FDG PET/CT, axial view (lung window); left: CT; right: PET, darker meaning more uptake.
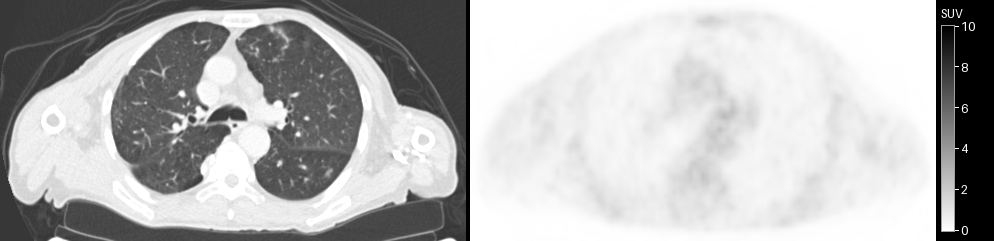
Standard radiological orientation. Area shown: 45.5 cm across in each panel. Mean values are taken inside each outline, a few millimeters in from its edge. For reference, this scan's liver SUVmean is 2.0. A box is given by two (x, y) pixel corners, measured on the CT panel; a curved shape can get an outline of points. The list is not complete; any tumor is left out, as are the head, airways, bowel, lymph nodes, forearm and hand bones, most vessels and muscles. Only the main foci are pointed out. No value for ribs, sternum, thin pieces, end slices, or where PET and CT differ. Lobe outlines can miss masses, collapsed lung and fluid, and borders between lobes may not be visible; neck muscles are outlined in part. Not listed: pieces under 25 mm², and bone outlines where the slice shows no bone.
The slice passes through the chest.
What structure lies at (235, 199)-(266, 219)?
Left deep back muscles, SUVmean 0.9.
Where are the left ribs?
At (319, 34)-(346, 61) and (361, 86)-(369, 108) and (358, 125)-(366, 151) and (313, 171)-(349, 207) and (249, 173)-(253, 181).
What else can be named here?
Left scapula: outline (344, 196) (347, 196) (350, 201) (344, 209) (312, 224) (307, 223) (308, 219) (319, 216) (331, 204); SUVmean 1.2
Right deep back muscles: (190, 195)-(226, 218); SUVmean 1.0
Left lower lobe: (255, 137)-(351, 200); SUVmean 0.5, well below the liver
Right upper lobe: (110, 21)-(229, 167); SUVmean 0.5, well below the liver
Left humerus: (412, 127)-(434, 152); SUVmean 0.7
Right lower lobe: (132, 125)-(229, 194); SUVmean 0.5, well below the liver
Left upper lobe: (235, 20)-(362, 153); SUVmean 0.5, well below the liver
Vertebrae (parts of two levels): (224, 143)-(237, 148) and (196, 148)-(263, 202) and (229, 209)-(232, 218); SUVmean 1.5
Right scapula: outline (115, 181) (151, 210) (152, 217) (148, 218) (117, 196) (113, 188); SUVmean 1.2
Right ribs: (129, 35)-(157, 64) and (104, 92)-(111, 114) and (105, 131)-(115, 157) and (205, 169)-(214, 182) and (127, 178)-(154, 202)
Aorta: (238, 126)-(269, 156) and (206, 55)-(235, 84); SUVmean 1.6, below the liver
Right humerus: (42, 105)-(65, 133); SUVmean 0.7
Sternum: (223, 14)-(258, 26)